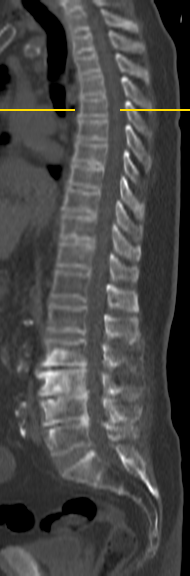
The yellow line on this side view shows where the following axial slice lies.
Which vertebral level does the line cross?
The line crosses the T5 vertebral body.
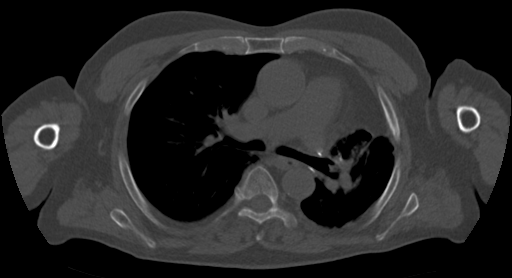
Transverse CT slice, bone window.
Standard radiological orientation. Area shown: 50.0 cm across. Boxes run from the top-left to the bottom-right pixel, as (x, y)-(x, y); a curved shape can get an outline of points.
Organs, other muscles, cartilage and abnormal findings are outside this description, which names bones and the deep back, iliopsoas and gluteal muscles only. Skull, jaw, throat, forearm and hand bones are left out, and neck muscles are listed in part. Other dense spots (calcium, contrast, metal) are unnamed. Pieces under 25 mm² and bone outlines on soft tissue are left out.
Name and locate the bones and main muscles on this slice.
Anatomy:
- Part of T4: (257, 232)-(262, 238)
- T5: (238, 166)-(296, 226)
- Left rib 3: (319, 42)-(351, 63)
- Left rib 4: outline (378, 87) (387, 96) (393, 109) (399, 129) (397, 140) (392, 134) (385, 110) (381, 105)
- Left rib 5: outline (398, 161) (399, 177) (393, 192) (379, 214) (365, 225) (372, 217) (378, 199) (385, 192)
- Right rib 3: (180, 42)-(199, 54)
- Right rib 4: (124, 81)-(145, 114)
- Right rib 5: outline (120, 156) (128, 166) (148, 212) (163, 226) (152, 222) (135, 203) (121, 175)
- Right rib 6: (233, 192)-(240, 206) and (222, 209)-(230, 216)
- Sternum: (243, 37)-(286, 53)
- Left humerus: (456, 105)-(480, 132)
- Right humerus: (33, 123)-(59, 149)
- Left scapula: outline (412, 193) (418, 199) (417, 208) (410, 215) (398, 219) (384, 237) (377, 240) (376, 235) (383, 233) (391, 225)
- Right scapula: outline (115, 208) (124, 212) (136, 229) (153, 241) (154, 245) (149, 246) (134, 231) (118, 225) (110, 216)
- Left paraspinal muscles: (266, 221)-(300, 243)
- Right paraspinal muscles: (218, 219)-(253, 243)